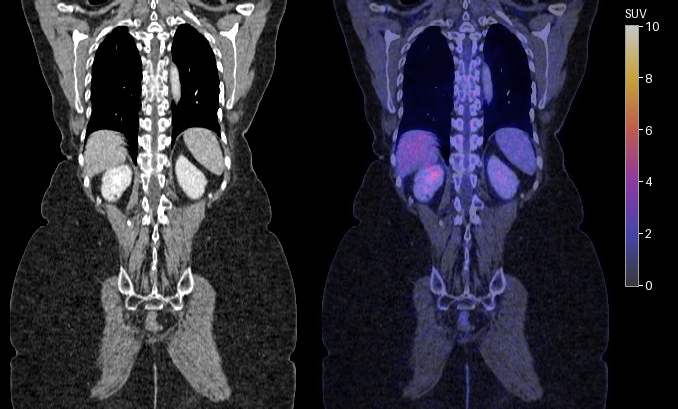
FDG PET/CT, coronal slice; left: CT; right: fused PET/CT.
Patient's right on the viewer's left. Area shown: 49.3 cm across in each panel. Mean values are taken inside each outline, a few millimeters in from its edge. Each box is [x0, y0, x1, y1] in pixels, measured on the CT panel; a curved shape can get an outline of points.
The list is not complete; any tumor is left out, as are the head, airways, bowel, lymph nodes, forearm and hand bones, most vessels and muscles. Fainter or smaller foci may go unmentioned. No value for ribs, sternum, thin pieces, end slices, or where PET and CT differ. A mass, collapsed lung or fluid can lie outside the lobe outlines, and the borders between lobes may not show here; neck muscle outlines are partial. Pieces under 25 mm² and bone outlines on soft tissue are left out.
The plane lies in the back part of the trunk.
The left kidney is at [176, 156, 205, 198], SUVmean 2.3. Right kidney, [101, 165, 130, 200], SUVmean 2.8. Liver [84, 131, 126, 175]: SUVmean 2.7. Left lower lobe [171, 54, 219, 143]: SUVmean 0.7. Right lower lobe [86, 60, 141, 162]: SUVmean 0.7. Left upper lobe [171, 24, 216, 74]: SUVmean 0.5. Right upper lobe, [92, 26, 139, 85], SUVmean 0.5. Spleen [183, 128, 223, 173]: SUVmean 2.0. The aorta is at [170, 66, 179, 100]. The left deep back muscles are at [158, 214, 193, 292] and [157, 0, 172, 25], SUVmean 0.7. Right deep back muscles, [117, 221, 151, 294] and [133, 0, 148, 29], SUVmean 0.7. The left gluteus maximus is at [168, 278, 224, 399], SUVmean 0.6. The right gluteus maximus is at [95, 276, 137, 393], SUVmean 0.6. The right psoas is at [131, 174, 137, 203]. The left ilium is at [178, 268, 193, 294], SUVmean 1.0. Right ilium, [119, 266, 132, 292], SUVmean 1.2. Sacrum, [126, 285, 181, 310], SUVmean 1.0. Left scapula outline 236,23 237,24 237,29 235,32 235,35 234,36 234,50 235,51 235,70 234,71 234,91 233,92 233,97 232,98 232,102 231,103 231,106 230,108 227,108 227,101 228,99 231,97 232,95 232,92 233,91 233,88 234,87 234,77 233,76 233,71 234,70 234,66 235,65 235,62 234,61 234,51 233,50 233,45 230,39 227,37 224,37 224,36 222,35 221,32 225,32 226,30 229,30 230,28 232,27 233,24 235,24 and [236, 4, 252, 16]: SUVmean 1.0. Right scapula outline 75,28 81,34 87,36 79,40 75,47 75,85 81,107 80,112 78,112 75,104 75,77 73,70 75,54 72,37 and [58, 4, 72, 12]: SUVmean 1.1. Vertebrae (parts of 16 levels), [150, 0, 154, 8] and [150, 11, 156, 20] and [166, 17, 173, 25] and [134, 19, 139, 25] and [147, 23, 160, 31] and [137, 32, 152, 42] and [157, 32, 168, 40] and [143, 41, 149, 52] and [159, 41, 165, 52] and [145, 60, 151, 72] and [158, 60, 163, 72] and [145, 75, 153, 87] and [155, 75, 163, 87] and [145, 90, 152, 100] and [156, 90, 163, 102] and [145, 105, 151, 113] and [158, 105, 163, 115] and [144, 118, 149, 130] and [159, 118, 165, 130] and [142, 135, 149, 151] and [158, 135, 165, 149] and [139, 154, 151, 172] and [157, 154, 165, 170] and [141, 173, 148, 188] and [159, 174, 163, 185] and [157, 195, 171, 222] and [141, 197, 148, 211] and [147, 214, 149, 222] and [142, 214, 146, 224] and [164, 218, 168, 222] and [152, 225, 158, 241] and [152, 248, 156, 264], SUVmean 2.0. Right ribs at outline 120,21 130,21 130,25 117,25 116,27 112,27 109,31 107,31 98,38 104,28 114,26 and [129, 32, 136, 37] and [89, 43, 97, 52] and [137, 43, 141, 50] and [141, 56, 145, 65] and [86, 58, 93, 68] and [142, 71, 146, 80] and [86, 73, 90, 83] and [142, 84, 144, 95] and [86, 90, 89, 100] and [142, 101, 144, 110] and [86, 107, 90, 117] and [139, 118, 143, 127] and [81, 129, 85, 140] and [137, 137, 140, 143] and [79, 154, 83, 162] and [84, 176, 88, 185] and [97, 197, 100, 202]. The left ribs are at [186, 13, 196, 22] and [174, 17, 184, 23] and [170, 30, 173, 37] and [204, 32, 213, 42] and [167, 43, 170, 50] and [213, 49, 219, 57] and [164, 58, 167, 63] and [216, 62, 221, 72] and [164, 71, 166, 80] and [219, 83, 223, 93] and [164, 86, 166, 95] and [218, 92, 223, 104] and [164, 99, 167, 110] and [217, 109, 220, 121] and [166, 118, 169, 125] and [221, 131, 224, 142] and [166, 137, 169, 143] and [225, 156, 228, 168] and [166, 161, 168, 164] and [221, 180, 224, 188] and [208, 193, 210, 196].
On PET there is increased uptake at [120, 173, 125, 175], in or next to the right kidney (peak SUV 4.7 in this picture).